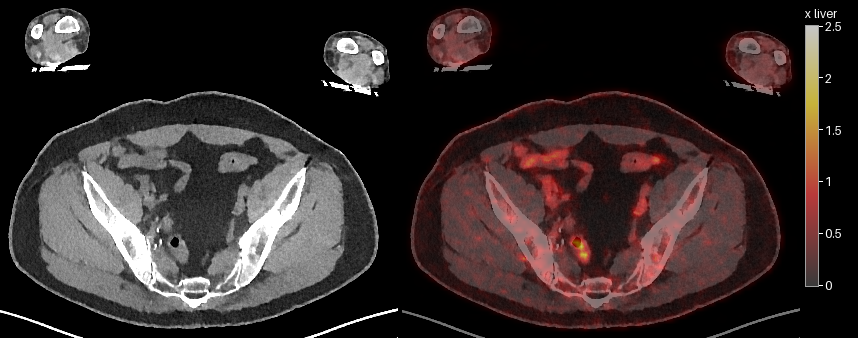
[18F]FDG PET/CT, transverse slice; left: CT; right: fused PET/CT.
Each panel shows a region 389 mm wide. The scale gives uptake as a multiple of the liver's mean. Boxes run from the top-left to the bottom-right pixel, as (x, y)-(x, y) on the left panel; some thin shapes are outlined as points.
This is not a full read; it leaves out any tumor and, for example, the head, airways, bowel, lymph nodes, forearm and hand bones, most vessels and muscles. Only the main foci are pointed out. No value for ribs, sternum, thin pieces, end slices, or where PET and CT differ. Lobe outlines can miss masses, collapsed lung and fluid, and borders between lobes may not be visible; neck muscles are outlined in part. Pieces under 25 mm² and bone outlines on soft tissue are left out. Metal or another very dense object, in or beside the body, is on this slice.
Pelvic level.
The left iliac artery is at (238, 184)-(248, 196). Right iliac artery at (141, 186)-(148, 194). Left iliac vein: (233, 198)-(245, 214). Right iliac vein at (144, 195)-(155, 208). Left deep back muscles: (212, 300)-(220, 305). The left gluteus maximus is at outline (324, 254) (334, 254) (334, 263) (317, 279) (261, 302) (239, 303) (242, 295) (259, 284) (275, 275) (303, 268), mean uptake 0.2 times the liver's. Right gluteus maximus, outline (45, 249) (85, 268) (140, 286) (151, 295) (155, 307) (152, 310) (133, 307) (62, 279) (45, 263) (42, 257), mean uptake 0.2 times the liver's. Left gluteus medius (269, 175)-(340, 268): mean uptake 0.2 times the liver's. Right gluteus medius, (42, 180)-(120, 268), mean uptake 0.2 times the liver's. Left gluteus minimus, outline (312, 172) (322, 174) (323, 180) (311, 211) (289, 233) (279, 234) (281, 226) (298, 208) (307, 175), mean uptake 0.2 times the liver's. The right gluteus minimus is at outline (69, 175) (77, 177) (86, 205) (108, 232) (111, 243) (98, 239) (73, 210) (65, 183), mean uptake 0.3 times the liver's. The left iliopsoas is at (246, 157)-(302, 217), mean uptake 0.2 times the liver's. Right iliopsoas (85, 163)-(140, 220): mean uptake 0.2 times the liver's. Left ilium, outline (303, 168) (304, 184) (295, 212) (276, 231) (269, 253) (255, 278) (242, 285) (243, 237), mean uptake 0.5 times the liver's. Right ilium, outline (82, 173) (92, 177) (106, 198) (143, 237) (150, 266) (144, 281) (134, 275) (113, 237) (91, 212), mean uptake 0.4 times the liver's. The sacrum is at (150, 263)-(241, 307), mean uptake 0.5 times the liver's.